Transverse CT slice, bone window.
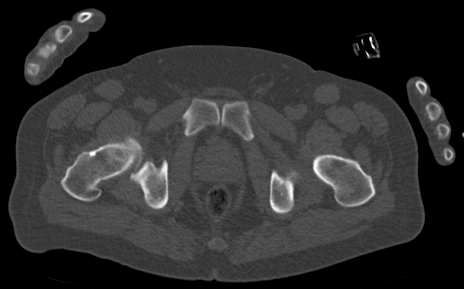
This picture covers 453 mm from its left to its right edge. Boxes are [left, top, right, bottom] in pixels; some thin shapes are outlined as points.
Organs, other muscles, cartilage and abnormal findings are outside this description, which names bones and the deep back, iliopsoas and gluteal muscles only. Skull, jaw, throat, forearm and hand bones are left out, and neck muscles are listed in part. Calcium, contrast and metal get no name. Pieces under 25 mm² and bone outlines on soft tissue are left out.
The slice passes through the pelvis.
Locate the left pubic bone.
At [222, 101, 253, 140].
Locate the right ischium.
At [132, 160, 168, 210].
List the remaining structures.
Left femur: [313, 153, 375, 206]
Right gluteus maximus: [46, 198, 193, 259]
Right pubic bone: [182, 98, 219, 136]
Right iliopsoas: [98, 109, 133, 133]
Coccyx or lowest sacrum: [209, 238, 221, 247]
Left gluteus maximus: [234, 208, 379, 260]
Left ischium: [269, 169, 294, 214]
Left iliopsoas: [309, 121, 341, 148]
Right femur: [61, 136, 142, 201]